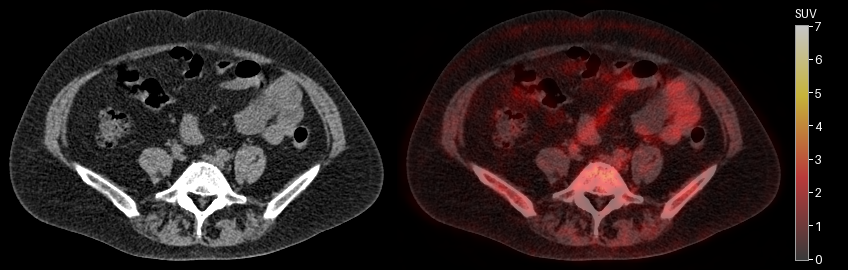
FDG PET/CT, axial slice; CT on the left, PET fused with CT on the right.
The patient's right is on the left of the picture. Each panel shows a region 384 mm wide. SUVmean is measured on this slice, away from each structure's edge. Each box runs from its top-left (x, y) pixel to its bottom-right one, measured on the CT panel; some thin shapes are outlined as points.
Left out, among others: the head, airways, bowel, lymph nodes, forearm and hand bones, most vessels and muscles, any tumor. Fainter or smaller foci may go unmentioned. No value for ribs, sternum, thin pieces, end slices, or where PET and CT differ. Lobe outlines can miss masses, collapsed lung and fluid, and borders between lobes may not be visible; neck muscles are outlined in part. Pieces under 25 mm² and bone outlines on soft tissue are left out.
Lower abdomen, at the iliac crests.
Anatomy and uptake:
- Left iliac artery: (216, 149) to (231, 160)
- Right iliac artery: (172, 143) to (182, 151)
- Left iliac vein: (203, 155) to (223, 168)
- Right iliac vein: (172, 152) to (183, 160)
- Left deep back muscles: (207, 215) to (265, 245); SUVmean 1.0
- Right deep back muscles: (139, 208) to (194, 244); SUVmean 0.8
- Left psoas: (233, 146) to (263, 182); SUVmean 1.0
- Right psoas: (141, 148) to (171, 176); SUVmean 0.8
- Left ilium: outline (315, 164) (319, 164) (319, 170) (305, 187) (272, 220) (264, 219) (270, 201); SUVmean 2.0
- Right ilium: outline (73, 163) (89, 169) (128, 195) (138, 214) (127, 216) (108, 194) (82, 179); SUVmean 1.9
- Vertebra: outline (193, 163) (211, 164) (235, 194) (245, 197) (245, 202) (224, 203) (223, 207) (213, 210) (202, 221) (200, 234) (198, 218) (184, 208) (177, 197) (174, 200) (156, 197) (159, 192) (171, 188); SUVmean 2.3